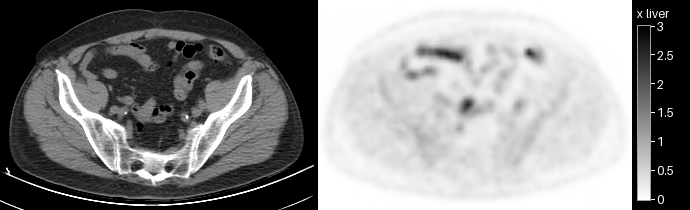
[18F]FDG PET/CT, axial slice; left: CT; right: PET, darker meaning more uptake.
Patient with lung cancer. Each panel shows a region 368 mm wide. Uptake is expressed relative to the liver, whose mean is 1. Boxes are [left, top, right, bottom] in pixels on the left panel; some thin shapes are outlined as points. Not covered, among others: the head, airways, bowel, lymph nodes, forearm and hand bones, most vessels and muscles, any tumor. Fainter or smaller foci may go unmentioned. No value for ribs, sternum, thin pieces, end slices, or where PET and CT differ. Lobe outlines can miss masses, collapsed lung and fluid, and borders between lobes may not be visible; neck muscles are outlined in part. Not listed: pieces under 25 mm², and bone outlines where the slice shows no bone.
Pelvic level.
Left iliac artery: [199, 100, 205, 109]. Right iliac artery at [124, 98, 130, 103]. Left iliac vein at [191, 107, 201, 117]. Right iliac vein: [110, 106, 118, 112]. Right deep back muscles: [127, 174, 147, 183]. Left gluteus maximus, outline 271,133 275,135 275,145 267,156 208,179 193,181 197,174 225,156, mean uptake 0.3 times the liver's. The right gluteus maximus is at outline 42,137 59,141 90,161 105,167 113,176 103,177 60,163 40,147 38,139, mean uptake 0.4 times the liver's. Left gluteus medius outline 270,82 278,88 282,96 284,114 281,121 256,136 221,151 233,133 263,108: mean uptake 0.4 times the liver's. The right gluteus medius is at outline 35,81 40,81 42,85 43,102 48,110 83,137 88,143 87,147 79,147 59,137 45,136 32,129 26,117 25,106 27,92, mean uptake 0.4 times the liver's. Left gluteus minimus outline 260,78 269,81 260,107 247,120 231,129 232,122 251,104 255,82: mean uptake 0.3 times the liver's. Right gluteus minimus, outline 48,74 54,80 59,102 79,124 79,130 63,120 49,105 44,91 44,78, mean uptake 0.4 times the liver's. Left iliopsoas outline 246,62 252,63 253,68 240,79 223,107 211,111 205,101 206,86 213,81 227,80: mean uptake 0.3 times the liver's. Right iliopsoas [59, 64, 107, 111]: mean uptake 0.5 times the liver's. Left ilium outline 248,75 251,78 251,100 248,108 226,128 209,156 193,171 193,150 201,126 210,115 229,103 243,78: mean uptake 0.6 times the liver's. The right ilium is at outline 56,70 68,79 80,104 106,121 106,129 115,144 114,165 108,167 104,163 82,125 62,107, mean uptake 0.7 times the liver's. Sacrum outline 108,121 123,128 125,142 131,149 166,155 181,150 187,142 189,131 200,126 193,145 191,170 187,177 170,175 153,184 150,178 136,173 143,168 143,163 138,159 129,164 129,172 120,173 117,168 116,140 107,129: mean uptake 0.5 times the liver's.
There is increased uptake outside the named organs at [118, 50, 142, 59], [146, 101, 153, 108] and [209, 50, 214, 55] (brightest of these: peak uptake 2.7 times the liver's mean).